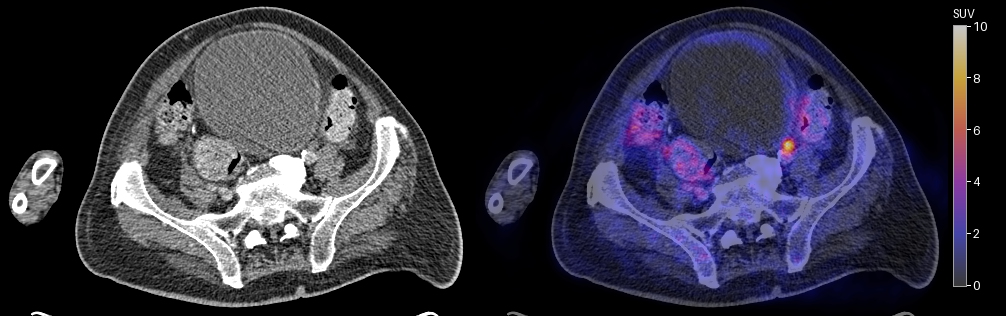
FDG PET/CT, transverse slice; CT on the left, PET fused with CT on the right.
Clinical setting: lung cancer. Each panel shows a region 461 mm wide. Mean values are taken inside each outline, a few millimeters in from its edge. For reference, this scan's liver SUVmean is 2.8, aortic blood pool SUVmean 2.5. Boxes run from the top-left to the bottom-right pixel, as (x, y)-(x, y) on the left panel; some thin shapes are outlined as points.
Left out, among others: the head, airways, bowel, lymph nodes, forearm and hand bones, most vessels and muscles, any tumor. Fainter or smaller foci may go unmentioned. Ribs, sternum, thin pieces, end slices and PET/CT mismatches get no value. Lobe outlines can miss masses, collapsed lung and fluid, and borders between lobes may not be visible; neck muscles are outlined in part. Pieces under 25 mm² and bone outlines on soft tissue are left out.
The slice passes through the pelvis.
Structures:
Left iliac artery: (299, 76)-(312, 137) and (301, 149)-(316, 162); SUVmean 1.0, well below the liver
Right iliac artery: (209, 184)-(216, 189)
Right iliac vein: (220, 187)-(231, 199)
Left deep back muscles: (281, 243)-(305, 270); SUVmean 1.0
Right deep back muscles: (243, 247)-(271, 277); SUVmean 0.8
Left gluteus maximus: (340, 230)-(393, 259); SUVmean 0.4
Right gluteus maximus: (161, 255)-(213, 280); SUVmean 0.9
Left gluteus medius: outline (403, 152) (410, 152) (413, 157) (414, 176) (410, 193) (384, 223) (359, 236) (343, 239) (340, 236) (343, 224) (394, 173); SUVmean 0.9
Right gluteus medius: outline (123, 207) (136, 210) (196, 241) (207, 249) (210, 259) (132, 239) (118, 223) (117, 212); SUVmean 1.3
Left iliopsoas: (314, 141)-(377, 193); SUVmean 1.4
Right iliopsoas: (146, 170)-(213, 217); SUVmean 1.3
Left ilium: outline (381, 117) (391, 117) (404, 127) (405, 133) (399, 126) (394, 127) (399, 153) (387, 176) (340, 221) (334, 232) (333, 256) (325, 270) (312, 271) (309, 253) (312, 234) (325, 217) (332, 200) (351, 194) (374, 173) (378, 157) (375, 121); SUVmean 1.5
Right ilium: outline (131, 160) (139, 161) (146, 193) (161, 210) (186, 221) (203, 215) (203, 222) (236, 257) (242, 284) (239, 288) (223, 282) (214, 255) (194, 237) (125, 202) (117, 205) (112, 202) (115, 174) (124, 161); SUVmean 1.5
Sacrum: (203, 175)-(330, 239) and (244, 230)-(265, 246) and (280, 224)-(296, 240); SUVmean 1.5
There is increased uptake at (305, 138)-(318, 155) (peak SUV 9.8 in this picture).